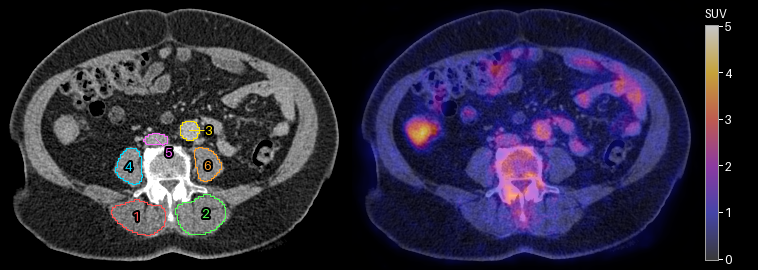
PET/CT with FDG, axial view; left: CT; right: fused PET/CT.
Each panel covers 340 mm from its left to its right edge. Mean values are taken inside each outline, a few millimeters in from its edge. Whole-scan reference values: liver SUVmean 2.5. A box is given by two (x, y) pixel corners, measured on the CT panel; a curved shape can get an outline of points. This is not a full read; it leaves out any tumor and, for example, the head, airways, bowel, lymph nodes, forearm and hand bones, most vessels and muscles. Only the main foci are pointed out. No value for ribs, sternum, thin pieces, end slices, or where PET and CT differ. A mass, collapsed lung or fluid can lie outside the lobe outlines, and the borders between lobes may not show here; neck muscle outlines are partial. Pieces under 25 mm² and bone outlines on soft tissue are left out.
Abdomen.
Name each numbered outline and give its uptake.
1: right deep back muscles, SUVmean 0.9
2: left deep back muscles, SUVmean 0.9
3: aorta, SUVmean 2.5, similar to the liver
4: right psoas, SUVmean 0.9
5: inferior vena cava
6: left psoas, SUVmean 0.8
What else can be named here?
Vertebrae (parts of two levels): (133, 147)-(206, 206) and (155, 190)-(163, 202) and (173, 192)-(183, 198); SUVmean 2.3
There is increased uptake outside the named organs at (68, 129)-(73, 135) (peak SUV 4.4 in this picture).